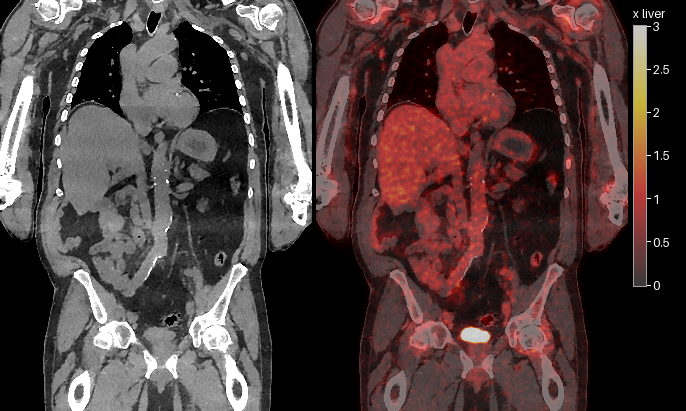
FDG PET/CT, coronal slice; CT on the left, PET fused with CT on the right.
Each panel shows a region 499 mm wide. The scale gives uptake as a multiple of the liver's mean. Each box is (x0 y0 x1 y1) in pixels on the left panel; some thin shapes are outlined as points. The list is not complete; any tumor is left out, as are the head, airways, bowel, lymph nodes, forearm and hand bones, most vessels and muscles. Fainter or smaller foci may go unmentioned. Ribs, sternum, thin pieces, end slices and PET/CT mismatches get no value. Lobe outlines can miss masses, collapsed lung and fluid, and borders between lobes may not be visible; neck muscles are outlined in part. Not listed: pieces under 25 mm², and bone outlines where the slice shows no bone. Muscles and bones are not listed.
The plane lies in the middle of the trunk.
Outlined structures:
- Left adrenal gland: (174 161 181 176)
- Urinary bladder: (144 327 174 344); peak above 3 times the liver's mean, the top of the scale
- Left kidney: (199 201 205 209)
- Liver: (60 105 139 214) and (142 142 148 154); mean uptake on this slice 1.0 times the whole liver's mean
- Left lower lobe: (200 110 205 113)
- Right middle lobe: (71 77 120 111); mean uptake 0.2 times the liver's
- Left upper lobe: (174 21 240 109); mean uptake 0.2 times the liver's
- Right upper lobe: (79 22 131 80); mean uptake 0.2 times the liver's
- Pancreas: (190 166 209 180); mean uptake 0.5 times the liver's
- Stomach: (175 129 216 161); mean uptake 0.4 times the liver's
- Myocardium: (166 94 196 126); mean uptake 0.4 times the liver's
- Left atrium: (146 85 177 114); mean uptake 0.8 times the liver's
- Right atrium: (120 86 151 121); mean uptake 0.8 times the liver's
- Left ventricle: (166 97 185 118); mean uptake 0.8 times the liver's
- Aorta: (152 151 171 250) and (135 35 177 85); mean uptake 0.8 times the liver's
- Left iliac artery: (183 269 193 276)
- Left common iliac artery: (158 251 165 258)
- Right iliac artery: (132 251 157 288); mean uptake 0.8 times the liver's
- Right external iliac artery: (127 311 131 314)
- Left iliac vein: (185 300 193 314)
- Right external iliac or femoral vein: (127 314 137 321)
- Inferior vena cava: (133 151 150 225) and (133 122 151 135); mean uptake 0.8 times the liver's
- Portal and splenic vein: (187 164 193 169) and (112 164 117 165)
- Pulmonary artery: (144 56 175 80); mean uptake 0.8 times the liver's